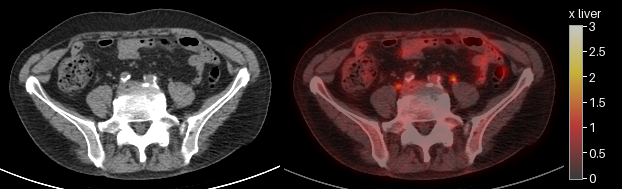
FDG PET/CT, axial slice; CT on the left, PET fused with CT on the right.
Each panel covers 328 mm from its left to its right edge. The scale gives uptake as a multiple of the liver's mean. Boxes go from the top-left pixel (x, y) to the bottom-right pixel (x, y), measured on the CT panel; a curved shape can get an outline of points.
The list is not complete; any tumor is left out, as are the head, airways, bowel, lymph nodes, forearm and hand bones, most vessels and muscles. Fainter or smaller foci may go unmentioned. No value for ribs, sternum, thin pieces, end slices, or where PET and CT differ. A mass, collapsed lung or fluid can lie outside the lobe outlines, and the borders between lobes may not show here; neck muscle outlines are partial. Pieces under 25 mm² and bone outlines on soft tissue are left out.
Pelvic level.
Outlined structures:
- Left common iliac artery: (144, 75) to (157, 83)
- Right common iliac artery: (120, 72) to (129, 81)
- Left common iliac vein: (127, 81) to (138, 85)
- Right common iliac vein: (117, 82) to (125, 93)
- Left deep back muscles: (148, 146) to (179, 169); mean uptake 0.3 times the liver's
- Right deep back muscles: (107, 142) to (137, 171); mean uptake 0.3 times the liver's
- Right gluteus maximus: (76, 151) to (85, 160)
- Left gluteus medius: outline (239, 91) (242, 95) (235, 111) (208, 140) (201, 142) (200, 134) (206, 123); mean uptake 0.2 times the liver's
- Right gluteus medius: outline (34, 97) (71, 124) (83, 137) (85, 146) (81, 147) (59, 131) (35, 106); mean uptake 0.3 times the liver's
- Left psoas: (168, 83) to (192, 105); mean uptake 0.3 times the liver's
- Left iliopsoas: (196, 106) to (204, 112)
- Right psoas: (87, 86) to (111, 114); mean uptake 0.3 times the liver's
- Right iliacus: (52, 100) to (81, 116)
- Left ilium: outline (244, 68) (248, 80) (206, 120) (198, 133) (197, 150) (186, 162) (182, 145) (189, 120) (222, 98); mean uptake 0.5 times the liver's
- Right ilium: outline (31, 76) (37, 80) (44, 95) (53, 104) (93, 124) (104, 156) (101, 167) (90, 158) (82, 132) (27, 90) (26, 83); mean uptake 0.5 times the liver's
- Vertebra: (100, 96) to (177, 161); mean uptake 0.5 times the liver's